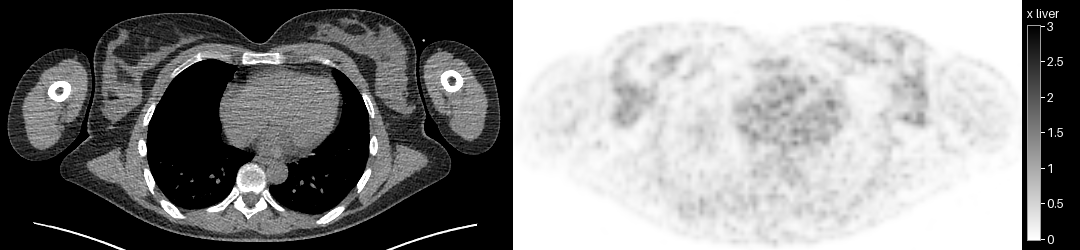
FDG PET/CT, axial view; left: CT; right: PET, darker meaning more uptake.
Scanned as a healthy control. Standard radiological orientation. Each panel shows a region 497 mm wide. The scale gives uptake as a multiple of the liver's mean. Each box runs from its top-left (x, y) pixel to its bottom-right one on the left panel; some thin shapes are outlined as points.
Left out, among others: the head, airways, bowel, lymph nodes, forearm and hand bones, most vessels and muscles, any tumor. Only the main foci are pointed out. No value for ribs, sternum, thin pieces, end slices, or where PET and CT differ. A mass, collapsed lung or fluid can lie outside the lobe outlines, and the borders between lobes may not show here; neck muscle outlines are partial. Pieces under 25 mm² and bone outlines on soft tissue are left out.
The slice passes through the chest.
| Structure | Location | Uptake |
|---|---|---|
| left lower lobe | (270, 130) to (369, 215) | mean uptake 0.3 times the liver's |
| right lower lobe | (147, 122) to (251, 208) | mean uptake 0.3 times the liver's |
| right middle lobe | (149, 59) to (235, 136) | mean uptake 0.2 times the liver's |
| left upper lobe | (332, 70) to (369, 133) | mean uptake 0.1 times the liver's |
| myocardium | outline (314, 77) (330, 78) (336, 84) (339, 110) (330, 133) (310, 150) (297, 154) (292, 149) (311, 140) (328, 120) (332, 108) (331, 89) (323, 83) (312, 85) (288, 110) (278, 114) (271, 125) (268, 117) (289, 92) | mean uptake 0.5 times the liver's |
| left atrium | (258, 129) to (291, 154) | mean uptake 0.8 times the liver's |
| right atrium | (220, 89) to (265, 145) | mean uptake 0.8 times the liver's |
| left ventricle | (272, 84) to (331, 148) | mean uptake 0.9 times the liver's |
| right ventricle | (243, 69) to (313, 119) | mean uptake 0.8 times the liver's |
| aorta | (267, 162) to (287, 184) | mean uptake 0.7 times the liver's |
| left deep back muscles | (252, 212) to (297, 230) | mean uptake 0.3 times the liver's |
| right deep back muscles | (209, 209) to (243, 228) | mean uptake 0.3 times the liver's |
| left humerus | (440, 70) to (462, 92) | mean uptake 0.2 times the liver's |
| right humerus | (48, 81) to (70, 101) | mean uptake 0.3 times the liver's |
| sternum | (244, 53) to (278, 63) | - |
| vertebrae (parts of two levels) | (237, 180) to (260, 191) and (235, 198) to (243, 205) and (255, 198) to (265, 205) and (235, 205) to (265, 217) | - |
| right ribs | (172, 55) to (200, 76) and (143, 106) to (154, 125) and (138, 140) to (145, 156) and (144, 171) to (154, 193) and (207, 188) to (237, 212) and (161, 201) to (183, 217) | - |
| left ribs | (363, 95) to (373, 117) and (369, 137) to (376, 154) and (357, 171) to (370, 193) and (264, 191) to (283, 210) and (317, 208) to (342, 224) | - |